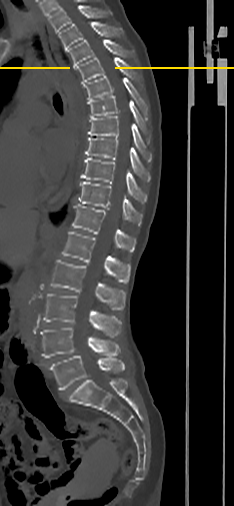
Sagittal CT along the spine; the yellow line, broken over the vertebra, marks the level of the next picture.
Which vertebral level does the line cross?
The line runs through the body of T5.
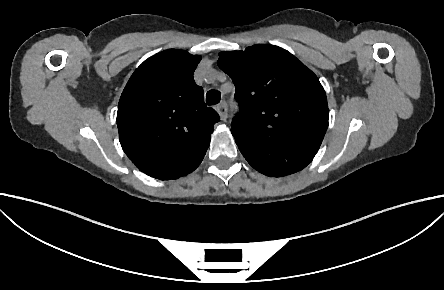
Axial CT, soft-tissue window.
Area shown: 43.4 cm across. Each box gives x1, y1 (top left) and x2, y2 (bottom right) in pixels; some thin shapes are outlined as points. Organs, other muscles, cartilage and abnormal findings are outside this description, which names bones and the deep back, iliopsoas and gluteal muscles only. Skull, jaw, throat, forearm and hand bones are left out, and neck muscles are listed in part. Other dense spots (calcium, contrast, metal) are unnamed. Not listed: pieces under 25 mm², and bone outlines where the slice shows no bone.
| Structure | Location |
|---|---|
| T5 vertebra | x1=208 y1=127 x2=238 y2=159 and x1=208 y1=166 x2=241 y2=185 |
| part of T6 | x1=231 y1=165 x2=239 y2=170 |
| left 2nd rib | x1=270 y1=41 x2=294 y2=53 |
| left 3rd rib | x1=319 y1=77 x2=329 y2=91 |
| left 4th rib | x1=328 y1=109 x2=334 y2=127 |
| left 5th rib | x1=310 y1=146 x2=324 y2=168 |
| right 2nd rib | x1=136 y1=49 x2=160 y2=67 |
| right 3rd rib | x1=111 y1=108 x2=117 y2=124 |
| right 4th rib | x1=114 y1=140 x2=123 y2=156 |
| right 5th rib | x1=134 y1=171 x2=161 y2=185 |
| sternum | x1=191 y1=38 x2=238 y2=51 |
| left humerus | x1=374 y1=42 x2=394 y2=63 |
| right humerus | x1=45 y1=50 x2=67 y2=69 |
| left scapula | x1=318 y1=120 x2=360 y2=172 |
| right scapula | x1=80 y1=128 x2=127 y2=173 |
| left deep back muscles | x1=231 y1=174 x2=257 y2=191 |
| right deep back muscles | x1=193 y1=175 x2=223 y2=193 |